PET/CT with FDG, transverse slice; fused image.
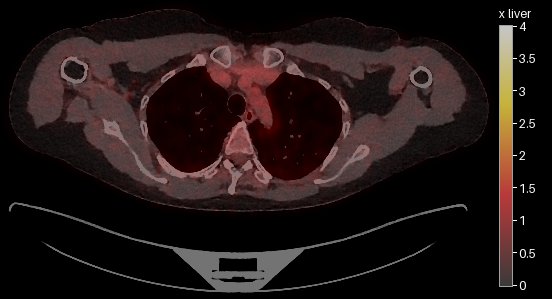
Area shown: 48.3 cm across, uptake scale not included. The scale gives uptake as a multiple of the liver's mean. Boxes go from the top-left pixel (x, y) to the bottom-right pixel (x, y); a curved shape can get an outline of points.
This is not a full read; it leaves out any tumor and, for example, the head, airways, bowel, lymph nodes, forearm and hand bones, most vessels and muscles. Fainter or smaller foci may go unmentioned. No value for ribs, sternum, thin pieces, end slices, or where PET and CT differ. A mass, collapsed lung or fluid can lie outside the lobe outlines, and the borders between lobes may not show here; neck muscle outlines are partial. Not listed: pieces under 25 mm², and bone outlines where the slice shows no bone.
Thoracic level.
Outlined structures:
- Left upper lobe: (249, 73) to (342, 179); mean uptake 0.2 times the liver's
- Right upper lobe: (146, 67) to (239, 172); mean uptake 0.2 times the liver's
- Left deep back muscles: (239, 174) to (262, 190); mean uptake 0.4 times the liver's
- Right deep back muscles: (206, 171) to (230, 188); mean uptake 0.3 times the liver's
- Left clavicle: (263, 47) to (283, 67); mean uptake 0.3 times the liver's
- Right clavicle: (211, 45) to (231, 67); mean uptake 0.3 times the liver's
- Left humerus: (410, 65) to (432, 87); mean uptake 0.1 times the liver's
- Right humerus: (60, 56) to (87, 83); mean uptake 0.1 times the liver's
- Left scapula: outline (361, 145) (368, 147) (368, 153) (362, 160) (349, 164) (340, 175) (331, 181) (315, 183) (317, 179) (329, 179) (336, 176)
- Right scapula: outline (105, 121) (114, 122) (119, 127) (122, 138) (136, 154) (140, 164) (154, 176) (164, 177) (165, 183) (151, 178) (138, 167) (134, 156) (125, 144) (106, 132)
- Vertebrae (parts of two levels): (224, 124) to (253, 153) and (224, 159) to (233, 167) and (243, 161) to (251, 169) and (204, 170) to (219, 178) and (254, 170) to (268, 183) and (227, 173) to (239, 193); mean uptake 0.7 times the liver's
- Right ribs: (186, 54) to (205, 67) and (162, 69) to (175, 81) and (142, 96) to (148, 107) and (140, 120) to (147, 138) and (157, 156) to (184, 176) and (189, 158) to (221, 176)
- Left ribs: (286, 63) to (302, 76) and (319, 79) to (329, 88) and (339, 99) to (347, 111) and (343, 122) to (349, 136) and (322, 146) to (336, 168) and (252, 155) to (271, 179)